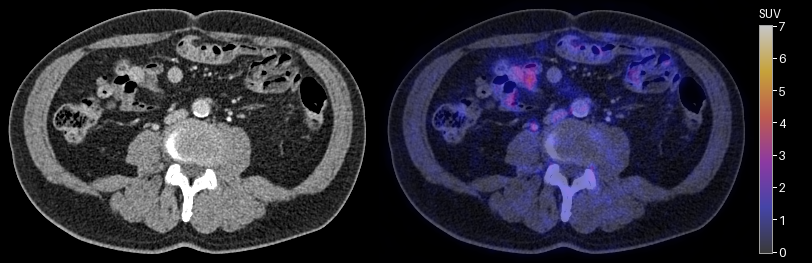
PET/CT with FDG, transverse slice; left: CT; right: fused PET/CT.
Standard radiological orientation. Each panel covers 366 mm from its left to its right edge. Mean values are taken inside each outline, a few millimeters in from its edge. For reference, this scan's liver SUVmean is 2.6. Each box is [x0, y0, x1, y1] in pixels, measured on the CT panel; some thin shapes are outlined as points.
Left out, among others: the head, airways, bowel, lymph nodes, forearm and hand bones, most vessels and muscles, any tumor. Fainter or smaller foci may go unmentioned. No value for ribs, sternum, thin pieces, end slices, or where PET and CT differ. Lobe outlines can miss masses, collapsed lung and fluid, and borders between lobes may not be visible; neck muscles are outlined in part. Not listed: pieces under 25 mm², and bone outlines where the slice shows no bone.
The slice passes through the abdomen.
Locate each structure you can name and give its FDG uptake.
On this slice:
- Aorta: [191, 98, 210, 117]; SUVmean 1.5, below the liver
- Inferior vena cava: [165, 110, 185, 123]
- Left deep back muscles: [196, 187, 258, 231]; SUVmean 0.7
- Right deep back muscles: [114, 182, 178, 229]; SUVmean 0.6
- Left psoas: [223, 125, 248, 175]; SUVmean 0.8
- Right psoas: [129, 130, 159, 169]; SUVmean 0.8
- Vertebrae (parts of two levels): [166, 139, 175, 155] and [165, 164, 179, 183] and [205, 168, 216, 187] and outline 176,173 181,173 191,188 199,178 207,179 211,187 203,187 191,195 191,214 188,220 183,220 182,215 185,201 182,188 179,184 171,183 172,176